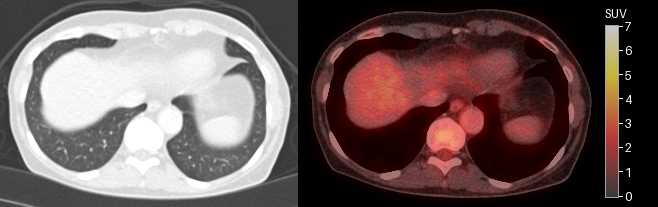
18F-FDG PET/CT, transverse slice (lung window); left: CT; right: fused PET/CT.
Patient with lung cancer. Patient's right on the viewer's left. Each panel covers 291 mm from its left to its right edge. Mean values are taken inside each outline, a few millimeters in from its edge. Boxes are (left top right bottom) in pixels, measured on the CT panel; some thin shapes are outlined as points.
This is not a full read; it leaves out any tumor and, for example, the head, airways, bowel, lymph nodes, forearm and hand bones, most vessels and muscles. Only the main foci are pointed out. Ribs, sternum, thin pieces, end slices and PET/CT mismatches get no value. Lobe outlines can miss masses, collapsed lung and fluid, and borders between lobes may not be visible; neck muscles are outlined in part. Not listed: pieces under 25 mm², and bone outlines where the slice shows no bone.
Level of the lung bases and upper abdomen.
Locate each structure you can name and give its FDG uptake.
Outlined structures:
Liver: (43 52 136 125); SUVmean 2.5
Left lower lobe: (166 59 265 180); SUVmean 0.6
Right lower lobe: outline 45,49 67,52 45,70 39,87 42,112 55,127 77,129 93,123 114,107 130,109 145,104 144,111 134,115 125,127 118,149 98,168 74,171 58,165 42,151 29,129 25,114 26,93 34,59; SUVmean 0.6
Right middle lobe: (46 33 116 51)
Left upper lobe: (225 38 253 60)
Spleen: (203 116 238 138)
Myocardium: (182 52 216 88)
Right ventricle: (146 50 202 85); SUVmean 1.4
Aorta: (159 107 181 134); SUVmean 2.3
Inferior vena cava: (117 89 144 106); SUVmean 2.1
Left deep back muscles: (146 169 185 189); SUVmean 0.9
Right deep back muscles: (100 167 138 185); SUVmean 0.9
Vertebra: (125 118 162 149) and (126 156 158 172); SUVmean 2.7
Right ribs: (55 27 79 38) and (28 49 39 62) and (22 84 27 102) and (28 132 45 159) and (80 170 98 179)
Left ribs: (239 38 256 52) and (262 67 270 82) and (266 104 270 122) and (243 147 261 169) and (186 178 207 186)